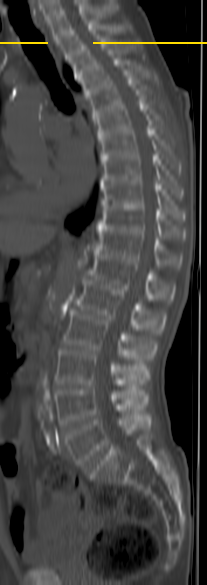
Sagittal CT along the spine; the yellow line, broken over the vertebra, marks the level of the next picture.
The slice is at T2.
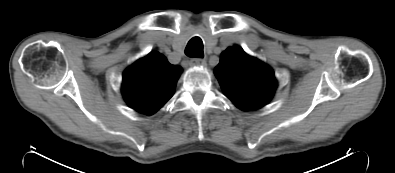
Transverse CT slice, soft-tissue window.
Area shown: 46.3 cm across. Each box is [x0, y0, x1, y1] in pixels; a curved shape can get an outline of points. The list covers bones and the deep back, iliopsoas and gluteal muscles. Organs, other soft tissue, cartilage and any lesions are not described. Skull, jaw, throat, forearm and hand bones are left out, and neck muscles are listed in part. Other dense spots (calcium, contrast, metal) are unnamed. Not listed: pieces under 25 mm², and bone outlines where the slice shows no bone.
Labeled structures:
- T2: [183, 67, 210, 90]
- Part of T3: outline 208,91 225,108 204,107 201,110 200,139 197,113 189,108 175,112 170,112 170,109 183,93 188,93 198,107
- Left rib 1: [238, 34, 255, 56]
- Left rib 2: [276, 72, 286, 85]
- Left rib 3: [262, 101, 280, 114] and [215, 90, 231, 108]
- Right rib 1: [134, 46, 150, 59]
- Right rib 2: [111, 75, 120, 89]
- Right rib 3: [118, 106, 136, 120] and [162, 89, 180, 111]
- Left clavicle: [209, 14, 246, 33]
- Right clavicle: [140, 12, 180, 33]
- Left humerus: [329, 46, 372, 90]
- Right humerus: [19, 41, 68, 88]
- Left scapula: outline 324,72 328,72 330,81 339,90 339,94 316,104 300,120 264,135 251,148 249,144 253,144 270,128 308,110
- Right scapula: outline 68,70 72,72 78,86 83,107 107,129 122,132 142,145 141,150 126,136 102,130 70,96 54,91
- Left paraspinal muscles: [204, 110, 230, 134]
- Right paraspinal muscles: [167, 111, 196, 136]